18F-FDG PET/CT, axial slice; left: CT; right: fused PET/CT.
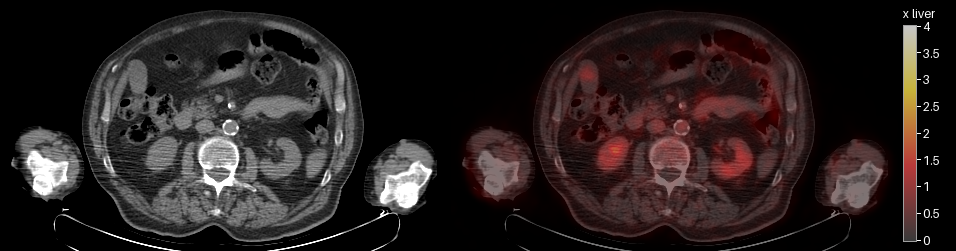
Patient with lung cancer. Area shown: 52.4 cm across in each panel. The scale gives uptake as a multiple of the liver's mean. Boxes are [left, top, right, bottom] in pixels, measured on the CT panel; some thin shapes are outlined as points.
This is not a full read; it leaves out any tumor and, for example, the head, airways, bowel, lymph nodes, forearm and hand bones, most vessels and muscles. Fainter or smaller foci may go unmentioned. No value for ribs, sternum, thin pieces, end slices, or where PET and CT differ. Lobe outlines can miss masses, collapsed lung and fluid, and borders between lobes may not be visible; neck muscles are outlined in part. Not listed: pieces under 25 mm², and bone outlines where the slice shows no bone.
Abdomen.
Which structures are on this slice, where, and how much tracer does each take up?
Outlined structures:
Gallbladder: [129, 61, 147, 94]; mean uptake 0.6 times the liver's
Left kidney: [259, 137, 301, 179]; mean uptake 1.0 times the liver's
Right kidney: [145, 136, 178, 170]; mean uptake 1.1 times the liver's
Pancreas: [192, 96, 215, 117]; mean uptake 0.5 times the liver's
Spleen: [306, 149, 326, 177]
Stomach: [201, 50, 247, 86]
Aorta: [222, 119, 238, 134]
Inferior vena cava: [195, 119, 214, 133]
Left deep back muscles: [223, 191, 281, 225]; mean uptake 0.2 times the liver's
Right deep back muscles: [156, 190, 212, 221]; mean uptake 0.3 times the liver's
Left psoas: [242, 150, 255, 180]; mean uptake 0.2 times the liver's
Right psoas: [181, 145, 194, 177]; mean uptake 0.2 times the liver's
Left humerus: [381, 162, 430, 202]; mean uptake 0.1 times the liver's
Right humerus: [26, 151, 67, 186]; mean uptake 0.2 times the liver's
Vertebrae (parts of two levels): [198, 138, 255, 195] and [214, 209, 219, 214]; mean uptake 0.6 times the liver's
Right rib: [103, 156, 112, 171]
Left ribs: [335, 131, 342, 143] and [322, 171, 330, 185]